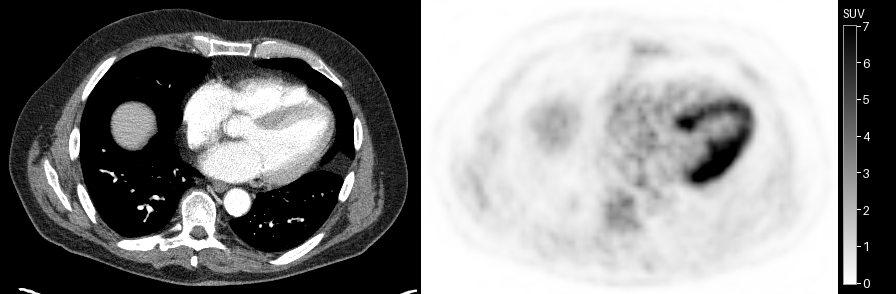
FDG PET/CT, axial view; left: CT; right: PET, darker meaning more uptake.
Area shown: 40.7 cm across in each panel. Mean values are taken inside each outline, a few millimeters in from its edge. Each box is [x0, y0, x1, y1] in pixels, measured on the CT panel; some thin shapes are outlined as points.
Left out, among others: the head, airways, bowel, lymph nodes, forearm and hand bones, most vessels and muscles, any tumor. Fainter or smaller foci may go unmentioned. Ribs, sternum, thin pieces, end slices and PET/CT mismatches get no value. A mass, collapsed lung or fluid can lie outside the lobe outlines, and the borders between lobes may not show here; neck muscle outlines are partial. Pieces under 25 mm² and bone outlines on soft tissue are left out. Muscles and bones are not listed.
Level of the lung bases and upper abdomen.
Anatomy and uptake:
Liver: [111, 101, 154, 150]; mean SUV 2.2
Lower lobe of the left lung: [230, 169, 343, 250]; mean SUV 0.8
Lower lobe of the right lung: [81, 89, 201, 237]; mean SUV 0.6
Middle lobe of the right lung: [94, 47, 207, 128]; mean SUV 0.4
Upper lobe of the left lung: outline 270,58 303,61 337,84 343,92 351,111 354,156 347,160 341,173 321,168 322,158 333,147 338,133 338,118 332,104 311,80 297,71 259,65 258,61; mean SUV 0.4
Heart muscle: outline 305,100 318,101 331,111 334,133 323,153 300,176 284,182 265,180 262,172 292,168 315,148 327,128 327,117 323,111 304,108 264,128 248,122 248,118 279,104; mean SUV 6.3
Left atrium: [204, 141, 261, 180]; mean SUV 1.9
Right atrium: [184, 83, 227, 148]; mean SUV 2.1
Left ventricle: [239, 109, 326, 171]; mean SUV 3.7
Right ventricle: [222, 75, 312, 117]; mean SUV 1.8
Aorta: [224, 189, 250, 216]; mean SUV 1.6